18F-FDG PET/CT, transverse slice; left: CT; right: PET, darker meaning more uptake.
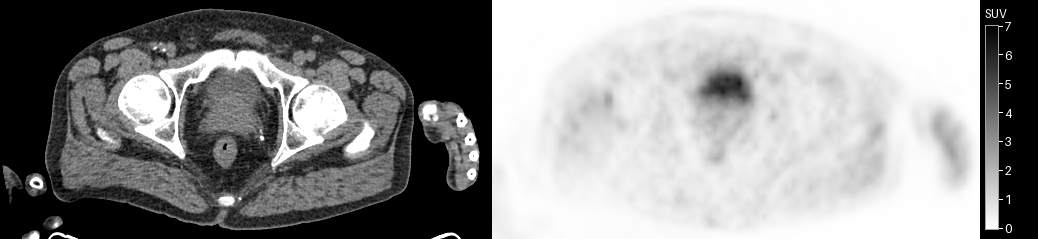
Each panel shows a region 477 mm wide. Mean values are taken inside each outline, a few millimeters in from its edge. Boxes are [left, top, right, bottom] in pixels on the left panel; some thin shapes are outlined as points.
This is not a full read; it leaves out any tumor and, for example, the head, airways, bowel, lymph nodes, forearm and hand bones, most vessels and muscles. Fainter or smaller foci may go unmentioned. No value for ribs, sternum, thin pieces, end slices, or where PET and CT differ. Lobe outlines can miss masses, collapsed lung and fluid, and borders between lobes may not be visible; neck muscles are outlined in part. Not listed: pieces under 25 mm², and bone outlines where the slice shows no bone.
Pelvis.
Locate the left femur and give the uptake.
At [293, 84, 349, 135] and [345, 121, 374, 154]; SUVmean 0.6.
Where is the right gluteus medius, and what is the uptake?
At [69, 94, 103, 144]; SUVmean 1.2.
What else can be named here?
Left iliopsoas: [318, 60, 350, 93]; SUVmean 1.1
Right gluteus minimus: [95, 111, 108, 127]
Left femoral vein: [292, 51, 307, 66]
Right hip bone: outline 215,50 230,51 233,64 228,69 215,67 207,78 192,82 183,91 177,116 177,138 183,156 138,132 140,123 148,123 163,115 169,96 171,103 174,99 174,91 157,78 163,79 160,71 187,67 203,54; SUVmean 1.0
Coccyx or lowest sacrum: [218, 196, 233, 204]
Right gluteus maximus: [67, 147, 202, 210]; SUVmean 0.6
Left femoral artery: [306, 51, 314, 61]
Left hip bone: outline 240,51 265,54 278,70 307,80 305,89 291,96 288,109 303,127 314,131 322,141 304,147 272,166 283,139 281,96 274,87 264,86 253,73 237,69; SUVmean 1.0
Right femoral vein: [164, 43, 176, 56]
Right femoral artery: [152, 43, 165, 50]
Left gluteus maximus: [249, 156, 390, 215]; SUVmean 0.9
Right iliopsoas: [120, 48, 151, 67]; SUVmean 0.9
Urinary bladder: [207, 73, 260, 99]; peak SUV 6.4 in this picture
Right femur: [117, 74, 170, 125] and [98, 128, 115, 143]; SUVmean 0.6